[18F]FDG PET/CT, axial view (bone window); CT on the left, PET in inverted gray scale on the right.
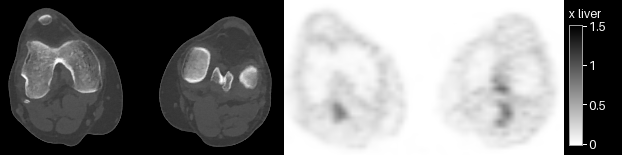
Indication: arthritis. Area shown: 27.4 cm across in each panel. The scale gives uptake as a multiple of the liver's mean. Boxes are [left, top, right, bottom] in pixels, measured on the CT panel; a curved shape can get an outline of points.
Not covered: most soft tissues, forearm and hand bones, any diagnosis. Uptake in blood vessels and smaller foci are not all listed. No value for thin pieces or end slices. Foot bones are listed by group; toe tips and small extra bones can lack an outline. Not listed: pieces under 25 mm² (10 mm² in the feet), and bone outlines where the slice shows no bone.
At or near the knees.
| Structure | Location | Uptake |
|---|---|---|
| left femur | [183, 45, 213, 85] and [234, 62, 259, 91] | mean uptake 0.1 times the liver's |
| right femur | [20, 39, 101, 97] | mean uptake 0.1 times the liver's |
| right patella | [37, 12, 52, 24] | - |
| left tibia | [212, 65, 233, 91] | - |